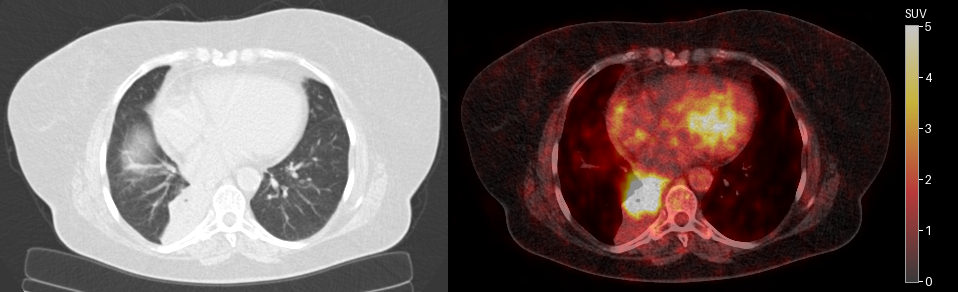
FDG PET/CT, transverse slice (lung window); left: CT; right: fused PET/CT.
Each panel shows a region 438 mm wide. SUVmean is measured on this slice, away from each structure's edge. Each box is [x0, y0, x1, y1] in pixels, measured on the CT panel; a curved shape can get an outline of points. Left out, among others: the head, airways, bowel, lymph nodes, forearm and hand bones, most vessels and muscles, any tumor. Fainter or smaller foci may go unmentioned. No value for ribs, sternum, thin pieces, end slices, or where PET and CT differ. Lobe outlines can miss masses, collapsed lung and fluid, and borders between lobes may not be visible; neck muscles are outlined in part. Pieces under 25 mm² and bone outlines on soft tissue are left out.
Chest.
Lower lobe of the left lung, [250, 119, 349, 240], mean SUV 0.5. The lower lobe of the right lung is at [110, 181, 170, 243] and [124, 113, 157, 143], mean SUV 0.4. The middle lobe of the right lung is at [107, 66, 178, 185], mean SUV 0.7. Upper lobe of the left lung, [301, 78, 341, 132], mean SUV 0.3. The heart muscle is at outline 273,81 292,84 301,93 303,118 297,134 283,149 272,154 259,154 253,147 272,143 290,125 293,115 290,95 273,91 243,114 224,112 248,93, mean SUV 2.2. Left atrium, [188, 133, 252, 177], mean SUV 1.4. Right atrium [158, 95, 204, 149]: mean SUV 1.9. Left ventricle, [221, 92, 292, 146], mean SUV 3.7. Right ventricle, [193, 73, 274, 114], mean SUV 1.2. The aorta is at [238, 167, 261, 191], mean SUV 1.9. The left paraspinal muscles are at [236, 235, 270, 254], mean SUV 0.8. Right paraspinal muscles, [190, 235, 227, 257], mean SUV 0.7. Sternum: [214, 57, 233, 64]. The vertebrae (parts of two levels) are at [200, 186, 258, 239] and [226, 234, 235, 245], mean SUV 1.9. Right ribs: [113, 66, 143, 103] and [101, 143, 106, 174] and [104, 189, 118, 220] and outline 211,212 211,219 203,227 195,242 172,251 159,251 159,247 170,246 185,238. Left ribs: [301, 59, 332, 86] and [347, 119, 354, 145] and [344, 172, 352, 202] and outline 250,220 278,240 304,245 290,248 289,246 268,242 260,237.
There is a focus of increased uptake in the chest, right of the midline, next to the lower lobe of the right lung (peak above the display maximum of SUV 5), at [171, 175, 210, 217].